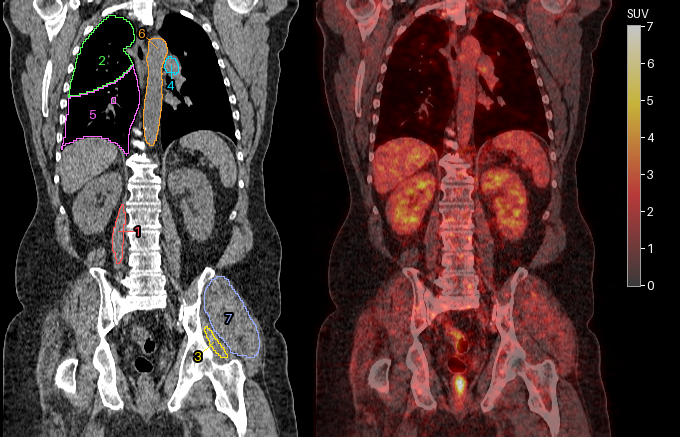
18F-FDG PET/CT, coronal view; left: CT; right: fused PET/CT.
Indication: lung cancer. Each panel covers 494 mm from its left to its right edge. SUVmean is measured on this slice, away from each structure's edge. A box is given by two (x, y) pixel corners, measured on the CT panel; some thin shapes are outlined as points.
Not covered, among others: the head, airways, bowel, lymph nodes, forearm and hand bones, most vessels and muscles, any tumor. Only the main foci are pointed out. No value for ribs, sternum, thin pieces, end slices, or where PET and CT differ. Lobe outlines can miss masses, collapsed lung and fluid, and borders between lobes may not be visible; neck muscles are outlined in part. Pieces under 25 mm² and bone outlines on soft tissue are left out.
The plane lies in the back part of the trunk.
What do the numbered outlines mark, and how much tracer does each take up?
1: right psoas, SUVmean about 1.1
2: right upper lobe, SUVmean about 0.8, well below the liver
3: left gluteus minimus, SUVmean about 0.9
4: pulmonary artery, SUVmean about 2.2, below the liver
5: right lower lobe, SUVmean about 0.7, well below the liver
6: aorta, SUVmean about 2.0, below the liver
7: left gluteus medius, SUVmean about 1.5
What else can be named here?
Left adrenal gland: (172, 154)-(178, 162)
Right adrenal gland: (113, 158)-(119, 164)
Left kidney: (168, 167)-(213, 239); SUVmean about 3.0, above the liver
Right kidney: (72, 171)-(121, 233); SUVmean about 3.1, above the liver
Liver: (59, 139)-(116, 192); SUVmean about 2.6
Left lower lobe: (161, 96)-(235, 149); SUVmean about 0.7, well below the liver
Left upper lobe: (159, 15)-(227, 100); SUVmean about 0.7, well below the liver
Spleen: (180, 131)-(235, 187); SUVmean about 2.3, similar to the liver
Right gluteus maximus: (42, 311)-(57, 365); SUVmean about 1.4
Right gluteus medius: (63, 272)-(97, 329); SUVmean about 1.3
Left psoas: (161, 199)-(179, 273); SUVmean about 1.2
Left iliacus: (185, 283)-(193, 299)
Left ilium, acetabulum and ischium: outline (205, 266) (212, 268) (214, 273) (201, 291) (198, 314) (201, 337) (211, 351) (211, 357) (201, 360) (198, 366) (201, 371) (201, 378) (195, 380) (189, 386) (187, 393) (181, 399) (180, 406) (176, 410) (169, 412) (168, 399) (176, 389) (182, 356) (188, 344) (188, 334) (183, 327) (183, 308) (194, 303) (197, 297) (197, 279) (204, 271); SUVmean about 1.4
Right hip bone: (90, 266)-(122, 410); SUVmean about 1.6
Sacrum: (110, 289)-(165, 323); SUVmean about 1.8
Right clavicle: (87, 0)-(91, 1)
Left femur: (195, 356)-(245, 436); SUVmean about 1.1
Right femur: (55, 358)-(76, 395); SUVmean about 0.7
Left humerus: (227, 0)-(257, 14); SUVmean about 0.9
Right humerus: (33, 0)-(62, 22); SUVmean about 1.1
Right scapula: outline (69, 0) (78, 0) (78, 7) (68, 7) (66, 9) (64, 20) (58, 33) (49, 40) (45, 23) (58, 17) (64, 4) (68, 4) and (42, 60)-(51, 115); SUVmean about 1.5
Vertebrae (parts of 11 levels): (133, 0)-(152, 3) and (133, 4)-(151, 20) and (141, 19)-(149, 23) and (135, 141)-(142, 145) and (132, 154)-(148, 162) and (129, 163)-(157, 181) and (127, 186)-(159, 203) and (127, 208)-(160, 226) and (127, 231)-(158, 248) and (129, 251)-(160, 271) and (122, 274)-(165, 293); SUVmean about 1.8
Right ribs: outline (122, 4) (129, 4) (129, 8) (115, 8) (111, 12) (108, 12) (107, 14) (102, 16) (102, 13) (105, 9) (112, 8) (113, 6) (121, 6) and (83, 26)-(92, 35) and (73, 47)-(78, 55) and (68, 64)-(72, 72) and (63, 83)-(68, 91) and (60, 99)-(65, 108) and (60, 114)-(64, 125) and (57, 133)-(61, 142) and (56, 152)-(60, 160) and (54, 174)-(58, 181) and (60, 206)-(64, 213)
Left ribs: (180, 11)-(192, 18) and (202, 24)-(209, 31) and (212, 41)-(217, 50) and (218, 60)-(223, 67) and (224, 79)-(228, 85) and (229, 96)-(234, 102) and (232, 111)-(238, 119) and (235, 129)-(239, 140) and (237, 152)-(242, 160) and (239, 180)-(242, 187) and (230, 210)-(234, 218)
Increased uptake in or close to the left kidney lies at (181, 176)-(187, 181), (201, 210)-(205, 215) and (206, 199)-(209, 202); highest among them: peak SUV 5.0 in this picture. Increased uptake in or close to the right kidney lies at (90, 218)-(103, 222), (95, 189)-(100, 192) and (104, 182)-(113, 187); highest among them: peak SUV 5.3 in this picture.
There is increased uptake outside the named organs at (142, 377)-(151, 393) and (143, 334)-(146, 337) (highest among them: peak over SUV 7, where the scale ends).